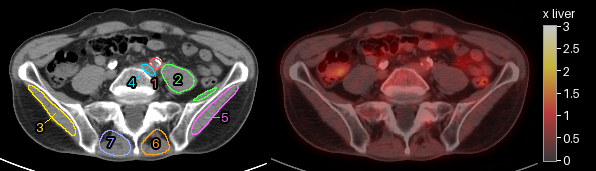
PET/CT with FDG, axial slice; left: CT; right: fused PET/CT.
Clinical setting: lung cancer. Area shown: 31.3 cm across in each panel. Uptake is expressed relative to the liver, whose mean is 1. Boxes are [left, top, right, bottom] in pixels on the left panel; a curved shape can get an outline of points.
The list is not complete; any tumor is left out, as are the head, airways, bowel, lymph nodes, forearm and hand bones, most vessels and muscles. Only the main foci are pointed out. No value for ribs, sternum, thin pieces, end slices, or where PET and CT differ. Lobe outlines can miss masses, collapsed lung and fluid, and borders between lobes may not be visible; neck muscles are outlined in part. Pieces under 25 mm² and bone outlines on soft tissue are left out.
The slice passes through the pelvis.
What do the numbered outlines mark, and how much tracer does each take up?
1: left iliac artery
2: left psoas and iliacus, mean uptake 0.4 times the liver's
3: right gluteus medius, mean uptake 0.3 times the liver's
4: left iliac vein
5: left gluteus medius, mean uptake 0.3 times the liver's
6: left deep back muscles, mean uptake 0.4 times the liver's
7: right deep back muscles, mean uptake 0.4 times the liver's
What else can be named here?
Right iliac artery: [108, 61, 116, 68]
Right iliac vein: [106, 69, 114, 78]
Right psoas: [72, 66, 104, 92]; mean uptake 0.3 times the liver's
Right iliacus: [45, 84, 72, 101]
Left ilium: outline 237,62 241,62 247,69 246,79 229,86 206,104 188,128 187,144 182,149 175,150 170,134 179,122 185,106 215,94; mean uptake 0.2 times the liver's
Right ilium: outline 26,62 33,64 41,81 56,98 81,107 97,135 93,152 80,145 78,129 70,116 43,90 19,76 19,69; mean uptake 0.2 times the liver's
Sacrum: outline 97,102 119,104 125,125 132,131 142,125 151,103 171,102 178,104 181,109 169,118 155,120 139,135 136,141 137,150 134,151 132,136 119,130 113,120 98,121 85,111 86,106 and [121, 101, 136, 103]; mean uptake 0.5 times the liver's
Vertebra: [110, 68, 157, 96]; mean uptake 0.8 times the liver's